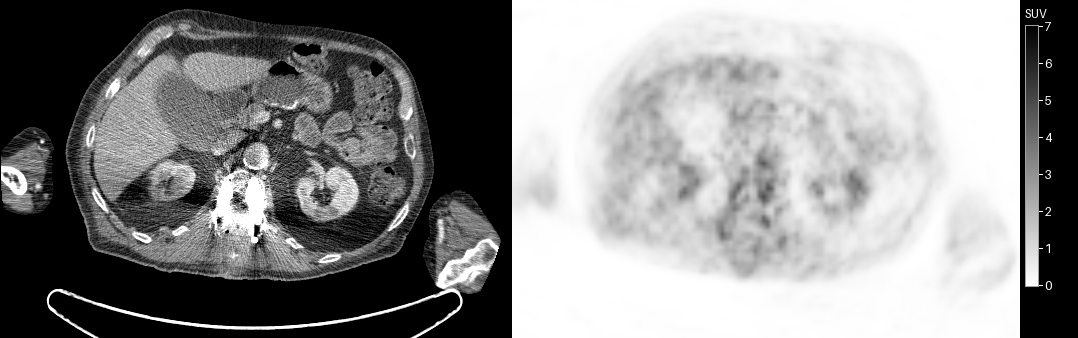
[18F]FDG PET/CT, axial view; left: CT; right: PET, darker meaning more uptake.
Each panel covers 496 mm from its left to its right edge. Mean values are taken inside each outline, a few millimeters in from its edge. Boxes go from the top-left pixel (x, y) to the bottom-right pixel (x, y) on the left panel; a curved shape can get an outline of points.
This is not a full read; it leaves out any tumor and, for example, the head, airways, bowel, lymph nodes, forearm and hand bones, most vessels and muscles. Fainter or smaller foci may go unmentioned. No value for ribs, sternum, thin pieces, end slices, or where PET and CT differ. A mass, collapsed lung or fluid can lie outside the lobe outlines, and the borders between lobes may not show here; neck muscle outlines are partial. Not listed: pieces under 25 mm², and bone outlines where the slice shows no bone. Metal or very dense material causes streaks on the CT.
The slice passes through the abdomen.
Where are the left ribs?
At (405, 136) to (414, 156) and (389, 205) to (408, 229) and (287, 237) to (302, 247) and (319, 254) to (339, 262).
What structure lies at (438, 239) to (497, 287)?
Left humerus, SUVmean about 0.2.
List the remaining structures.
Gallbladder: (157, 74) to (208, 135); SUVmean about 0.9
Vertebra: (215, 170) to (250, 227) and (259, 181) to (268, 210) and (244, 219) to (255, 231) and (261, 220) to (268, 227); SUVmean about 2.2
Aorta: (243, 144) to (268, 169); SUVmean about 2.7
Right deep back muscles: (152, 231) to (225, 263); SUVmean about 1.3
Right kidney: (151, 162) to (194, 200); SUVmean about 2.5
Right humerus: (1, 166) to (26, 194); SUVmean about 0.8
Left deep back muscles: (243, 242) to (307, 269); SUVmean about 1.6
Pancreas: (237, 104) to (263, 127); SUVmean about 1.8
Liver: outline (208, 51) (254, 57) (271, 64) (253, 81) (219, 92) (201, 90) (180, 73) (164, 75) (157, 82) (156, 104) (166, 126) (177, 137) (176, 149) (124, 186) (116, 200) (109, 200) (95, 175) (94, 151) (98, 128) (115, 94) (160, 54) (173, 56) (180, 64) (189, 54); SUVmean about 1.9
Left kidney: (295, 167) to (357, 220); SUVmean about 2.5
Right ribs: (107, 80) to (119, 96) and (87, 127) to (94, 145) and (94, 190) to (106, 210) and (174, 226) to (186, 234) and (134, 232) to (150, 242)
Portal and splenic vein: (255, 113) to (263, 121)
Inferior vena cava: (212, 131) to (240, 155); SUVmean about 1.5
Stomach: (252, 60) to (331, 112); SUVmean about 0.9
Focal uptake in the abdomen, near the midline, next to the spine, at (248, 192) to (254, 201): peak SUV 4.8 in this picture. At the edge of a vertebra, degenerative change or muscle can take up FDG; infection, inflammation or a tumor can look the same.